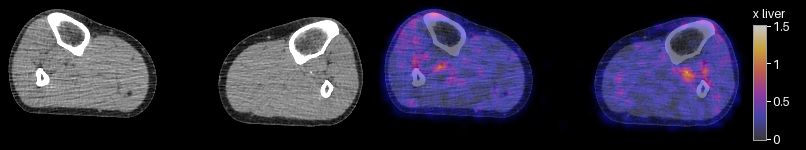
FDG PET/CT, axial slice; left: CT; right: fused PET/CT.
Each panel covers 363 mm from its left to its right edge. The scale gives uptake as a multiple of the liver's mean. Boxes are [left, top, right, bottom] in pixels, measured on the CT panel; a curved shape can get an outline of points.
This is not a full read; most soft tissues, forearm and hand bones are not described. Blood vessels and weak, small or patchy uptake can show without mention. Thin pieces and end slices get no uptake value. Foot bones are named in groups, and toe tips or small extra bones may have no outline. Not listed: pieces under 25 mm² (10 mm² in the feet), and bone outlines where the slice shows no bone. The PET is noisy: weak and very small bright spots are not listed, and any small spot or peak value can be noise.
Lower legs.
Structures:
Left fibula: [320, 81, 332, 97]
Right fibula: [36, 68, 49, 86]
Left tibia: [289, 20, 338, 64]; mean uptake 0.1 times the liver's
Right tibia: [47, 12, 89, 56]; mean uptake 0.1 times the liver's